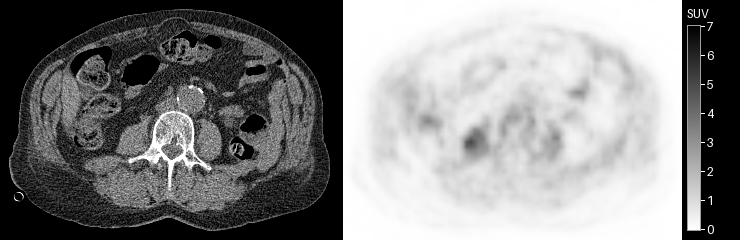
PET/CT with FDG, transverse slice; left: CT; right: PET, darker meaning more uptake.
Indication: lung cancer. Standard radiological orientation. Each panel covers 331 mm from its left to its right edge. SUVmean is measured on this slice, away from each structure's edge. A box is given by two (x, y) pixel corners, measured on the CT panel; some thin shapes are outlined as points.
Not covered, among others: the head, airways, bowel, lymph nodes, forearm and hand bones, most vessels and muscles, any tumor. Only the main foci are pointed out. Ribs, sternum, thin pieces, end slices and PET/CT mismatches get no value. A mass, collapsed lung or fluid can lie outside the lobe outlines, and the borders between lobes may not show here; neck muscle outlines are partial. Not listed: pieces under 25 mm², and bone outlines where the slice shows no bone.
Abdomen.
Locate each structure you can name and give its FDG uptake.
| Structure | Location | Uptake |
|---|---|---|
| liver | (61, 72)-(80, 124) | SUVmean 1.8 |
| aorta | (177, 85)-(205, 110) | SUVmean 1.3 |
| inferior vena cava | (160, 102)-(171, 108) | - |
| left deep back muscles | (175, 169)-(237, 210) | SUVmean 1.0 |
| right deep back muscles | (98, 165)-(165, 207) | SUVmean 0.9 |
| left psoas | (198, 122)-(220, 159) | SUVmean 2.4 |
| right psoas | (118, 120)-(148, 153) | SUVmean 2.7 away from the focus |
| vertebra | outline (170, 111) (182, 112) (191, 119) (192, 150) (209, 168) (197, 162) (187, 167) (183, 159) (175, 161) (169, 187) (169, 163) (162, 156) (152, 164) (146, 158) (129, 160) (149, 150) (155, 123) (161, 114) | SUVmean 1.9 |
Focal uptake over the right psoas, at (123, 138)-(133, 147): peak SUV 5.0 in this picture.